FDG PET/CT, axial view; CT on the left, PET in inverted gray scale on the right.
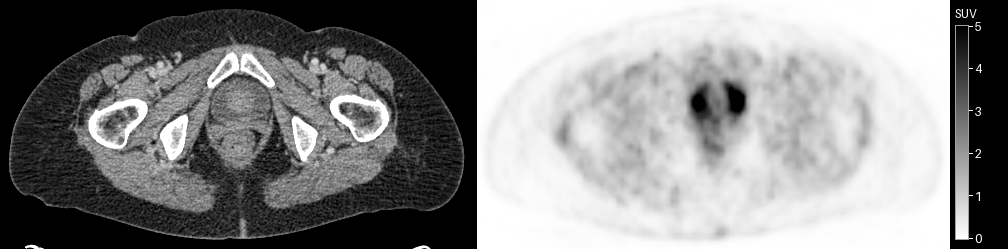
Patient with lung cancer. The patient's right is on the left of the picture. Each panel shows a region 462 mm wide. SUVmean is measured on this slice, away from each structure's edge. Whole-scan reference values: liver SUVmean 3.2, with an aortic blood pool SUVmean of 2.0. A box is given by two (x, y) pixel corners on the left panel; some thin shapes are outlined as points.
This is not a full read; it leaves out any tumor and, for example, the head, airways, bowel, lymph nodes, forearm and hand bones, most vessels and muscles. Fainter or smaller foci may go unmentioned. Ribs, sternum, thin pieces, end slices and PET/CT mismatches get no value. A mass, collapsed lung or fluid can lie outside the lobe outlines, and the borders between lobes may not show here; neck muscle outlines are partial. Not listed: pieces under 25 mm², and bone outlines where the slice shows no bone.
Pelvis.
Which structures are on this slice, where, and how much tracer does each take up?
| Structure | Location | Uptake |
|---|---|---|
| urinary bladder | (211, 79)-(269, 121) | peak above SUV 5, the top of the scale |
| left gluteus maximus | (267, 144)-(389, 208) | SUVmean 0.9 |
| right gluteus maximus | (94, 149)-(212, 209) | SUVmean 1.1 |
| left iliopsoas | (325, 72)-(349, 91) | SUVmean 1.4 |
| right iliopsoas | (120, 72)-(149, 94) | SUVmean 1.5 |
| left ischium | (291, 116)-(317, 160) | SUVmean 1.3 |
| left pubic bone | (241, 52)-(273, 88) | SUVmean 1.5 |
| right ischium | (161, 115)-(187, 158) | SUVmean 1.2 |
| right pubic bone | (208, 53)-(238, 88) | SUVmean 1.7 |
| left femur | (330, 95)-(388, 141) | SUVmean 0.7 |
| right femur | (89, 98)-(147, 148) | SUVmean 0.8 |
On PET there is increased uptake at (215, 94)-(228, 111) and (252, 87)-(266, 111), in or next to the urinary bladder (highest among them: peak above SUV 5, the top of the scale).